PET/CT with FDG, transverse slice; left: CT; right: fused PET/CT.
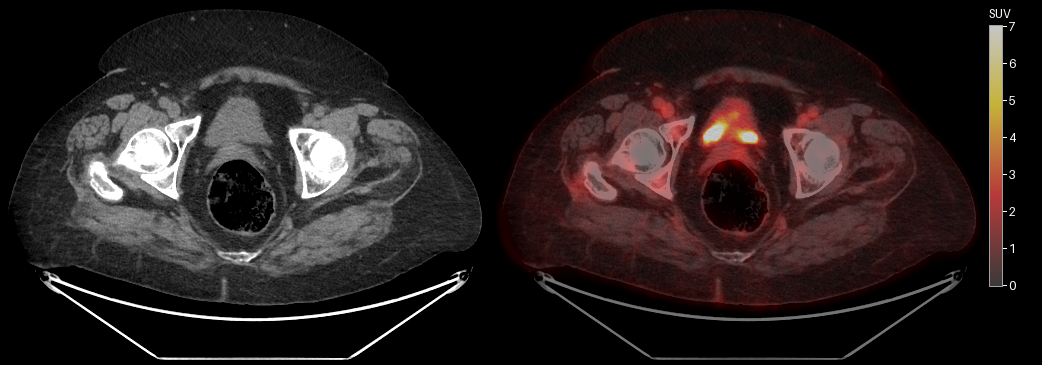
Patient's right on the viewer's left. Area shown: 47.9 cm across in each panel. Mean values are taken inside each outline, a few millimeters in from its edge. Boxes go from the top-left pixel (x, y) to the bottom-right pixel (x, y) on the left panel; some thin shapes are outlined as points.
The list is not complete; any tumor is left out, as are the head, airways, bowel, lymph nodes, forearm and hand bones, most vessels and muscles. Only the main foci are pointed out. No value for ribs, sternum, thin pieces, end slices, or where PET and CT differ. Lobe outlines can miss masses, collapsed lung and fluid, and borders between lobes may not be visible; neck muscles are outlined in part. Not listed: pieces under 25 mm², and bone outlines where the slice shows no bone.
Pelvic level.
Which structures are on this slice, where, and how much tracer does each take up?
Structures:
- Urinary bladder: (205, 98) to (269, 145); peak above SUV 7, the top of the scale
- Left external iliac or femoral artery: (314, 106) to (324, 116)
- Right femoral artery: (159, 98) to (169, 107)
- Left external iliac or femoral vein: (301, 113) to (314, 126)
- Right femoral vein: (167, 103) to (180, 116)
- Left gluteus maximus: (263, 201) to (390, 272); SUVmean 0.6
- Right gluteus maximus: (79, 199) to (208, 269); SUVmean 0.7
- Left gluteus medius: (362, 148) to (404, 197); SUVmean 0.7
- Left gluteus minimus: outline (371, 137) (377, 142) (372, 163) (353, 185) (344, 186); SUVmean 0.7
- Left iliopsoas: (314, 108) to (359, 132); SUVmean 0.8
- Right iliopsoas: (127, 104) to (163, 122); SUVmean 0.8
- Left ilium and acetabulum: (289, 128) to (347, 198); SUVmean 0.8
- Right hip bone around the acetabulum: outline (198, 116) (197, 130) (186, 144) (177, 166) (174, 185) (178, 196) (172, 198) (141, 176) (162, 167) (175, 148) (175, 144) (165, 137) (164, 128); SUVmean 1.5
- Coccyx or lowest sacrum: (218, 252) to (257, 262)
- Left femur: (310, 138) to (346, 172); SUVmean 0.4
- Right femur: (115, 128) to (171, 173) and (89, 161) to (121, 199); SUVmean 0.6
On PET there is increased uptake at (209, 122) to (232, 142) and (245, 131) to (263, 142), in or next to the urinary bladder (brightest of these: peak above SUV 7, the top of the scale).